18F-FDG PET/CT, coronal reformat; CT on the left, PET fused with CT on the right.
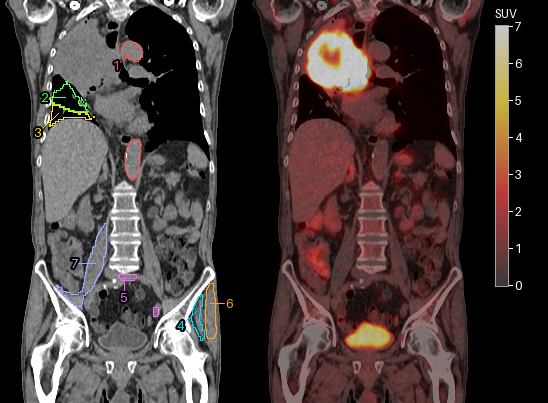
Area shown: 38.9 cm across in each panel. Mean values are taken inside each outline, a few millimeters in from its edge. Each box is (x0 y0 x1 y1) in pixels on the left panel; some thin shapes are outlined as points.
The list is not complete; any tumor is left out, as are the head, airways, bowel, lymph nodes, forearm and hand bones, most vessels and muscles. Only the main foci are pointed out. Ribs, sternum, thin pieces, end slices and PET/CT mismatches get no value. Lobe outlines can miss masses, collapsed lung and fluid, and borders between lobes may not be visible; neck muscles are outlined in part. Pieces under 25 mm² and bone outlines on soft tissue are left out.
The plane lies in the middle of the trunk.
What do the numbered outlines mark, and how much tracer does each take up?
1: aorta, SUVmean 0.8
2: right middle lobe, SUVmean 0.2
3: right lower lobe, SUVmean 0.2
4: left gluteus minimus, SUVmean 0.5
5: left iliac or femoral vein
6: left gluteus medius, SUVmean 0.6
7: right iliopsoas, SUVmean 0.6
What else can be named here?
Left adrenal gland: (148 169 157 175)
Right adrenal gland: (98 157 108 183)
Urinary bladder: (98 324 146 350); peak SUV 6.2 in this picture
Left kidney: (153 202 176 230); SUVmean 1.2
Right kidney: (76 195 94 231); SUVmean 1.5
Liver: (41 120 108 222); SUVmean 1.1
Left lower lobe: (141 97 208 156); SUVmean 0.3
Left upper lobe: (126 7 197 102); SUVmean 0.2
Pancreas: (165 172 180 185); SUVmean 0.9
Spleen: (186 142 206 168); SUVmean 0.9
Stomach: (148 154 163 164); SUVmean 1.7
Myocardium: (130 118 147 132); SUVmean 1.2
Left atrium: (96 92 133 123); SUVmean 0.9
Left iliac artery: (139 274 148 284) and (154 302 160 308)
Right iliac artery: outline 112,279 122,281 122,284 115,288 112,286 101,288 95,291 90,299 90,291 95,285 103,283 104,281 111,281
Right common iliac vein: (104 268 116 278); SUVmean 0.5
Right iliac vein: (84 296 91 308)
Pulmonary artery: (130 67 153 80); SUVmean 0.8
Right gluteus medius: (25 276 42 342); SUVmean 0.5
Right gluteus minimus: (37 285 54 338); SUVmean 0.5
Left iliopsoas: outline 143,221 150,245 157,257 164,295 180,296 197,281 192,290 167,312 164,312 161,300 153,290 145,273 142,248; SUVmean 0.7
Left ilium and acetabulum: outline 205,266 210,266 214,275 199,292 186,317 188,331 187,329 185,331 172,329 164,335 159,335 157,337 157,346 154,348 154,330 161,317 177,306 197,286; SUVmean 0.7
Left pubic bone: (128 360 136 374)
Right ilium and acetabulum: outline 40,259 44,261 47,276 56,290 61,292 61,295 82,313 89,337 87,346 85,337 81,333 80,335 77,329 73,327 59,329 57,327 57,311 51,294 42,277 35,271 35,266; SUVmean 0.8
Right pubic bone: (106 360 112 372)
Left clavicle: (164 0 172 5)
Right clavicle: (70 2 78 8)
Left femur: (161 328 207 402); SUVmean 0.4
Right femur: (31 324 82 402); SUVmean 0.4
Left humerus: (192 0 222 20); SUVmean 0.2
Right humerus: (24 0 53 21); SUVmean 0.3
Left scapula: (180 0 185 5) and (197 17 204 21)
Vertebrae (parts of 7 levels): (103 0 135 14) and (113 13 126 21) and (114 180 131 188) and (111 193 138 213) and (111 217 139 235) and (109 240 139 260) and (109 264 138 273); SUVmean 1.1
Right ribs: outline 93,2 101,2 101,5 92,8 89,12 87,12 83,16 80,16 76,20 76,17 78,16 80,11 84,7 88,7 and (60 32 64 36) and (51 49 54 55) and (48 66 51 74) and (46 82 50 89) and (45 97 50 106) and (45 114 48 123) and (41 131 44 141) and (37 156 40 164) and (39 191 42 198)
Left ribs: (145 0 150 3) and (172 15 180 21) and (186 28 191 33) and (193 41 197 50) and (196 60 199 68) and (198 81 202 91) and (200 103 204 115) and (203 131 209 141) and (210 159 213 171) and (206 201 209 209)
An area of increased uptake lies in the chest, right of the midline, covering (59 26 125 93); peak above SUV 7, the top of the scale.